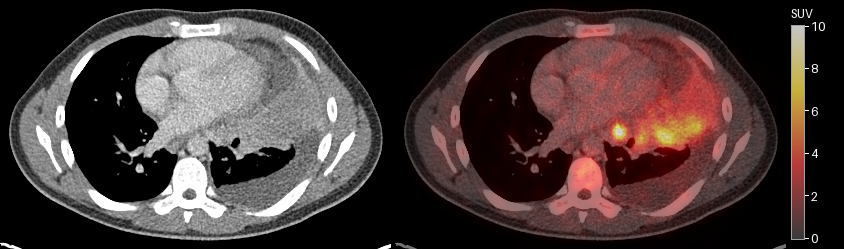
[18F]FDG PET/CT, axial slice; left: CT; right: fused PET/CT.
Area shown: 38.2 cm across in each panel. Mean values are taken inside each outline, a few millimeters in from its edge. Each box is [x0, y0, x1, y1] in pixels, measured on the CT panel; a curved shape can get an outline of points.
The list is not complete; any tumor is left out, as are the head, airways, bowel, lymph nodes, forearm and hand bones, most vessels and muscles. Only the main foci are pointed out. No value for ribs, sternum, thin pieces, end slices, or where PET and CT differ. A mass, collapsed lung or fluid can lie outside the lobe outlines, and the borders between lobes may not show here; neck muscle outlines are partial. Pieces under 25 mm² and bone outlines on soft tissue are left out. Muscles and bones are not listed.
The slice passes through the chest.
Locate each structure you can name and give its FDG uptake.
[{"structure": "left lower lobe", "location": "[209, 144, 294, 187] and [231, 139, 238, 147]", "uptake": "SUVmean about 1.2"}, {"structure": "right lower lobe", "location": "[69, 116, 176, 201]", "uptake": "SUVmean about 0.6"}, {"structure": "right middle lobe", "location": "[65, 36, 170, 138]", "uptake": "SUVmean about 0.4"}, {"structure": "myocardium", "location": "[200, 54, 265, 113]", "uptake": "SUVmean about 1.9"}, {"structure": "left atrium", "location": "[160, 96, 221, 135]", "uptake": "SUVmean about 1.8"}, {"structure": "right atrium", "location": "[134, 56, 172, 112]", "uptake": "SUVmean about 1.5"}, {"structure": "left ventricle", "location": "[194, 68, 252, 106]", "uptake": "SUVmean about 2.0"}, {"structure": "right ventricle", "location": "[162, 38, 241, 70]", "uptake": "SUVmean about 1.5"}, {"structure": "aorta", "location": "[188, 134, 208, 155] and [179, 74, 190, 93]", "uptake": "SUVmean about 1.9"}]
Increased uptake in the chest, left of the midline, next to the left lower lobe covers [214, 70, 322, 153] (peak over SUV 10, where the scale ends).